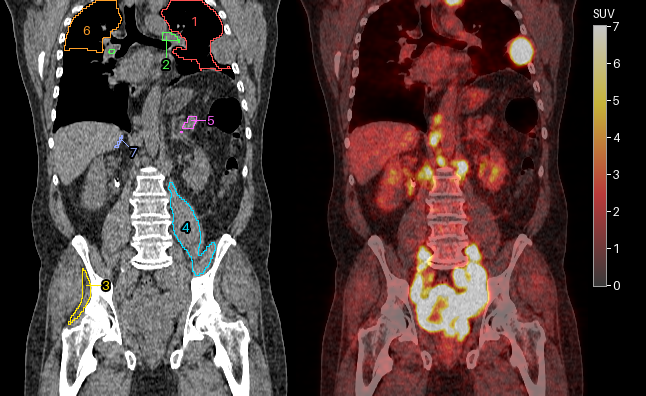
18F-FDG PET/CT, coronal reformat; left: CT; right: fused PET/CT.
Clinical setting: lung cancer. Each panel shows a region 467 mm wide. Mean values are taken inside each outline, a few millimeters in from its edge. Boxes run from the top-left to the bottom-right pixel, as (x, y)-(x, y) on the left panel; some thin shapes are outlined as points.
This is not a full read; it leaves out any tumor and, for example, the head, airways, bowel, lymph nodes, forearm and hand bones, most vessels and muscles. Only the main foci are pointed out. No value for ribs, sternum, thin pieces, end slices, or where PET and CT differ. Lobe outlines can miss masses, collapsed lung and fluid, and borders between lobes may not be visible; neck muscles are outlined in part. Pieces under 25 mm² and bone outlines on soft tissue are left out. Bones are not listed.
The plane lies in the middle of the trunk.
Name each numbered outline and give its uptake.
1: left upper lobe, SUVmean about 0.5
2: pulmonary artery, SUVmean about 2.0
3: right gluteus minimus, SUVmean about 1.0
4: left iliopsoas, SUVmean about 1.0
5: pancreas, SUVmean about 1.6
6: right upper lobe, SUVmean about 0.6
7: right adrenal gland
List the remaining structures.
Left adrenal gland: (170, 126)-(180, 140)
Left kidney: (182, 146)-(210, 189); SUVmean about 2.8
Right kidney: (82, 156)-(105, 209); SUVmean about 2.4
Liver: (53, 120)-(121, 185); SUVmean about 2.1
Left lower lobe: (174, 54)-(199, 74) and (221, 69)-(233, 78) and (171, 79)-(177, 83)
Right lower lobe: (54, 49)-(130, 130); SUVmean about 0.5
Right middle lobe: (98, 53)-(102, 55)
Stomach: (164, 88)-(191, 112); SUVmean about 2.0
Left atrium: (121, 53)-(153, 80); SUVmean about 1.9
Aorta: (141, 84)-(160, 155) and (145, 15)-(165, 35); SUVmean about 1.7 outside the focus
Left iliac or femoral vein: (169, 244)-(183, 269)
Right iliac or femoral vein: (126, 251)-(130, 256) and (124, 263)-(128, 267)
Portal and splenic vein: (178, 120)-(183, 127)
Left gluteus medius: (222, 246)-(257, 312); SUVmean about 1.2
Right gluteus medius: (49, 248)-(80, 329); SUVmean about 1.1
Left gluteus minimus: outline (218, 272) (220, 272) (221, 294) (234, 313) (231, 318) (220, 307) (214, 294) (213, 280); SUVmean about 0.9
Right iliopsoas: (87, 186)-(130, 277); SUVmean about 1.1
Increased uptake in or close to the left kidney lies at (184, 163)-(187, 172) and (196, 167)-(201, 174); highest among them: peak SUV 5.2 in this picture. Increased uptake in or close to the right kidney lies at (95, 171)-(98, 174); peak SUV 4.2 in this picture.
A focus of increased uptake lies in the lower neck or upper chest, left of the midline, next to the left upper lobe, at (147, 0)-(166, 7); peak over SUV 7, where the scale ends. There is a focus of increased uptake in the chest, left of the midline, next to the left upper lobe (peak over SUV 7, where the scale ends), at (212, 36)-(237, 67). Focal uptake in the lower chest or upper abdomen, near the midline, next to the aorta, at (133, 131)-(144, 145): peak over SUV 7, where the scale ends. A focus of increased uptake lies at the edge of the aorta, at (138, 114)-(144, 123); peak SUV 5.5 in this picture.
There is increased uptake at (114, 242)-(191, 341), (156, 160)-(171, 179), (121, 165)-(138, 183), (140, 156)-(149, 166), (131, 274)-(136, 281) and (112, 184)-(116, 194) (highest among them: peak over SUV 7, where the scale ends).